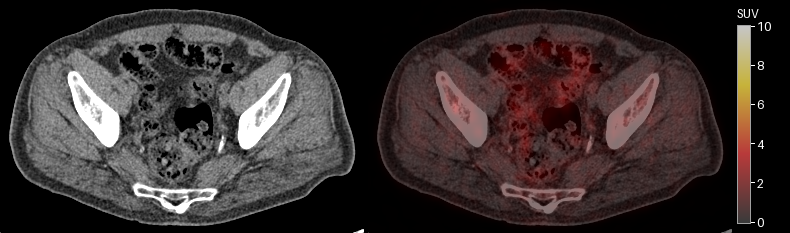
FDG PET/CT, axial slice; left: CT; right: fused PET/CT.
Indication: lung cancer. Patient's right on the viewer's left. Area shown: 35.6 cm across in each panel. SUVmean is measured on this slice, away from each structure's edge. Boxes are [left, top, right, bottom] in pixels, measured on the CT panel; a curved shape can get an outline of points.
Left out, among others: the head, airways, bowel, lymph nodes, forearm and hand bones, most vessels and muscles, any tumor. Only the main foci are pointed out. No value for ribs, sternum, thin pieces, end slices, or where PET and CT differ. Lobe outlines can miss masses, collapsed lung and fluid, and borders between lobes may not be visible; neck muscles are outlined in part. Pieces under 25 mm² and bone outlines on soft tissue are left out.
Pelvic level.
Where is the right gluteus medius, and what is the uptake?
Outline 40,72 48,80 49,100 57,116 74,132 80,145 91,149 96,156 54,150 35,137 32,131 34,80; SUVmean 0.6.
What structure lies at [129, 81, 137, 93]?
Right external iliac vein.
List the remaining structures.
Left ilium: [238, 74, 290, 148]; SUVmean 1.1
Right gluteus minimus: outline 52,67 59,67 62,72 69,102 88,126 93,139 78,131 58,108 50,83; SUVmean 0.7
Right external iliac artery: [121, 72, 130, 79]
Sacrum: [134, 183, 217, 213]; SUVmean 0.9
Right iliopsoas: [70, 54, 130, 110]; SUVmean 0.7
Left external iliac artery: [220, 81, 230, 91]
Left external iliac vein: [218, 92, 228, 106]
Left gluteus minimus: outline 300,74 307,74 310,82 299,110 282,130 269,136 275,121 288,105 292,83; SUVmean 0.7
Left gluteus maximus: outline 324,151 333,152 333,162 302,182 231,207 218,207 218,197 257,169; SUVmean 0.4
Left iliopsoas: [227, 55, 287, 110]; SUVmean 0.7
Right ilium: [67, 72, 119, 146]; SUVmean 1.2
Left gluteus medius: [261, 77, 328, 157]; SUVmean 0.7
Right gluteus maximus: outline 29,141 69,160 108,172 125,184 133,195 133,203 120,205 50,176 30,157; SUVmean 0.4